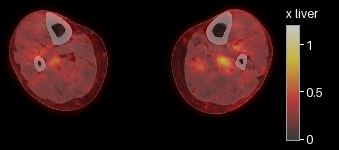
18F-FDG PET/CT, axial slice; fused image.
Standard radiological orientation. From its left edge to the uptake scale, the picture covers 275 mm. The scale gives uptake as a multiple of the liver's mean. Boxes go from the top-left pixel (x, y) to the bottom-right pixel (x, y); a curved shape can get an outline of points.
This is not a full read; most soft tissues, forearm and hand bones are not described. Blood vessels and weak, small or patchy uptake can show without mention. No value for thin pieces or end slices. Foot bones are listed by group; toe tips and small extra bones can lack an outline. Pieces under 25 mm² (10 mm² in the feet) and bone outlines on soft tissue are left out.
Lower legs.
Structures:
- Left fibula: (236, 54) to (247, 70)
- Right fibula: (33, 55) to (46, 71)
- Left tibia: (207, 11) to (232, 45); mean uptake 0.1 times the liver's
- Right tibia: (45, 12) to (70, 45); mean uptake 0.1 times the liver's